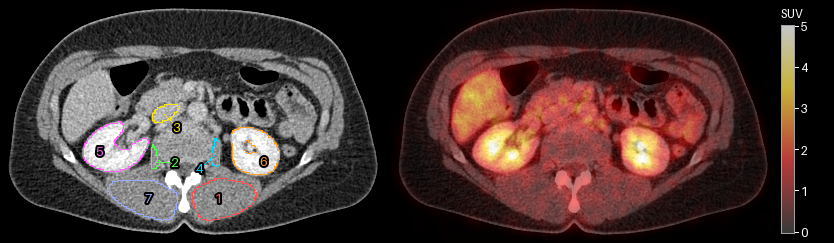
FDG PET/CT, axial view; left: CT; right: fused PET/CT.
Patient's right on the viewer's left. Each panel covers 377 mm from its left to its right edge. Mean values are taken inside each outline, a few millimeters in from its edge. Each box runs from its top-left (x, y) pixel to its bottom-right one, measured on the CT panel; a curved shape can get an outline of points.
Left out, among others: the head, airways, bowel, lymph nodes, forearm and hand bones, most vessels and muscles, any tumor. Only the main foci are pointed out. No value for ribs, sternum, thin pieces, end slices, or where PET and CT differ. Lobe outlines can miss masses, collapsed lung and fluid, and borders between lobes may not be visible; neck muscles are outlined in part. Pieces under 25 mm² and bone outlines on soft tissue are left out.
Abdominal level.
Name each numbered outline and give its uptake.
1: left deep back muscles, SUVmean about 0.9
2: right psoas
3: inferior vena cava, SUVmean about 1.7
4: left psoas
5: right kidney, SUVmean about 3.2
6: left kidney, SUVmean about 2.9
7: right deep back muscles, SUVmean about 0.8
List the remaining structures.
Liver: (61, 70) to (114, 142); SUVmean about 2.6
Pancreas: (144, 78) to (193, 105); SUVmean about 1.5
Aorta: (188, 101) to (207, 120); SUVmean about 1.9
Vertebrae (parts of two levels): (164, 170) to (174, 183) and (194, 170) to (200, 182) and (169, 175) to (180, 185) and (178, 175) to (196, 211)
Right rib: (64, 152) to (74, 160)
Left rib: (300, 153) to (308, 163)
Increased uptake in or close to the left kidney lies at (244, 141) to (257, 163); peak over SUV 5, where the scale ends. On PET there is increased uptake at (98, 140) to (107, 153) and (118, 152) to (126, 158), in or next to the right kidney (brightest of these: peak over SUV 5, where the scale ends).